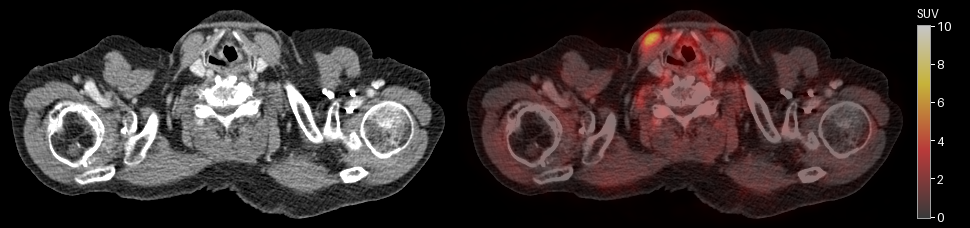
[18F]FDG PET/CT, axial slice; left: CT; right: fused PET/CT.
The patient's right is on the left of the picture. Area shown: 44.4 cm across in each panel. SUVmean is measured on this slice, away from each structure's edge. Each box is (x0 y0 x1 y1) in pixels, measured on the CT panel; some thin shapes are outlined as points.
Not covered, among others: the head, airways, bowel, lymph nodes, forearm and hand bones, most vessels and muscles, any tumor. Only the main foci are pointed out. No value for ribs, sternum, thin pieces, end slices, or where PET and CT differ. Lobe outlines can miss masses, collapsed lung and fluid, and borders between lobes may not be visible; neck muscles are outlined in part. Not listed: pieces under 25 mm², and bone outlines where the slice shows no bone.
Lower neck.
[{"structure": "left deep back muscles (part)", "location": "(235 123 261 155)", "uptake": "SUVmean 1.1"}, {"structure": "right deep back muscles (part)", "location": "(195 125 217 150)", "uptake": "SUVmean 1.0"}, {"structure": "left clavicle", "location": "outline 287,82 308,106 321,133 321,141 310,139 299,123 287,94", "uptake": "SUVmean 0.7"}, {"structure": "right clavicle", "location": "(124 112 159 163)", "uptake": "SUVmean 0.8"}, {"structure": "left humerus", "location": "(359 101 412 158)", "uptake": "SUVmean 0.4"}, {"structure": "right humerus", "location": "(47 102 104 167)", "uptake": "SUVmean 0.6"}, {"structure": "left scapula", "location": "(321 113 365 150) and (340 166 366 182)", "uptake": "SUVmean 0.8"}, {"structure": "right scapula", "location": "(77 161 114 183) and (121 116 136 141)", "uptake": "SUVmean 0.5"}, {"structure": "cervical vertebrae (parts of two levels)", "location": "(199 76 251 105) and outline 250,100 258,100 255,112 233,116 226,125 219,119 219,117 225,119 231,116 238,110 239,106 and (195 105 214 115)", "uptake": "SUVmean 1.2"}]
There is a focus of increased uptake in the lower neck, right of the midline, in front of the spine (peak SUV 6.6 in this picture), at (183 27 239 53). A focus of increased uptake lies in the lower neck, left of the midline, next to the spine, at (239 53 251 84); peak SUV 3.1 in this picture. There is a focus of increased uptake in the lower neck, far right of the midline (peak SUV 2.9 in this picture), at (179 93 184 105).